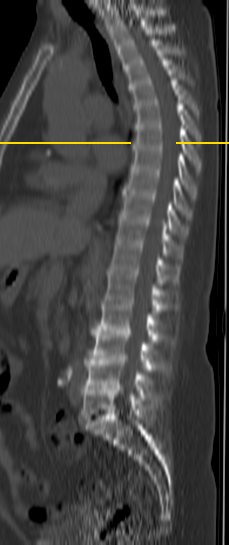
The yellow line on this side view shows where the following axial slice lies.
The line runs through the body of T7.
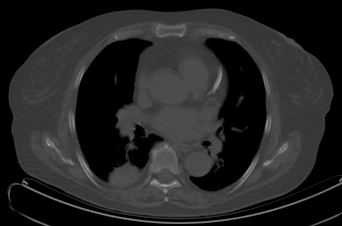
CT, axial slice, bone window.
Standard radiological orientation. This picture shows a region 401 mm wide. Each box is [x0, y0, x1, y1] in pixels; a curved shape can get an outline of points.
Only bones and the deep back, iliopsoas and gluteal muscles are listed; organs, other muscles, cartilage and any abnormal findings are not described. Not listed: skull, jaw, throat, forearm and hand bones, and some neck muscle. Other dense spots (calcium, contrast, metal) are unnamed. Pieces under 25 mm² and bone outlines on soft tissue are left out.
| Structure | Location |
|---|---|
| T7 vertebra | [152, 146, 177, 173] and [150, 181, 180, 192] |
| left 5th rib | [262, 74, 269, 94] |
| left 6th rib | [265, 117, 270, 134] |
| left 7th rib | [231, 158, 257, 191] |
| right 5th rib | [75, 68, 83, 87] |
| right 6th rib | [70, 113, 74, 132] |
| right 7th rib | [78, 155, 99, 187] |
| sternum | [156, 25, 184, 37] |
| left scapula | [263, 144, 287, 166] |
| right scapula | [45, 138, 72, 164] |
| left deep back muscles | [170, 190, 197, 202] |
| right deep back muscles | [131, 187, 161, 200] |